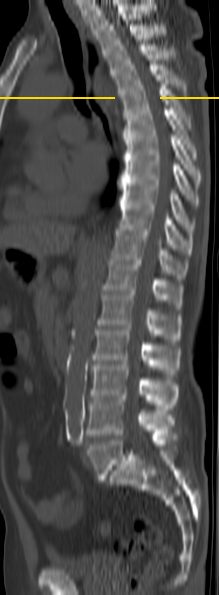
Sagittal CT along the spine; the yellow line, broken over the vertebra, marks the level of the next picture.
The line runs through the body of T5.
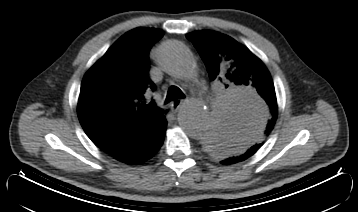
Transverse CT slice, soft-tissue window.
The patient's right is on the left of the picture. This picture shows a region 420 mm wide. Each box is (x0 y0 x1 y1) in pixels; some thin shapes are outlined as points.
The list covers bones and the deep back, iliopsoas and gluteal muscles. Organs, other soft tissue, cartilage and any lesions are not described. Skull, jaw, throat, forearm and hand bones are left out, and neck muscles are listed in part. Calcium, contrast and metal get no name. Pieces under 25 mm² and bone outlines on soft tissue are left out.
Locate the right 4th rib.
At (69 84 78 105).
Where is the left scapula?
Outline 302,130 306,130 309,134 304,143 289,147 273,161 258,169 265,162 276,156.
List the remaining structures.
Left 5th rib: outline 271,138 275,139 269,150 261,158 250,164 252,157
Left 4th rib: (274 79 284 108)
Left deep back muscles: (182 168 210 185)
Sternum: (163 20 190 33)
Right scapula: outline 48,134 56,136 75,153 99,167 83,161 64,149 54,148 46,139
Right 5th rib: outline 77,131 82,132 96,148 99,158 93,155 84,146
Left 3rd rib: (245 41 267 61)
Right deep back muscles: (147 168 174 186)
Right 3rd rib: (87 45 107 66)
T5 vertebra: (166 128 190 154) and (164 159 195 175)